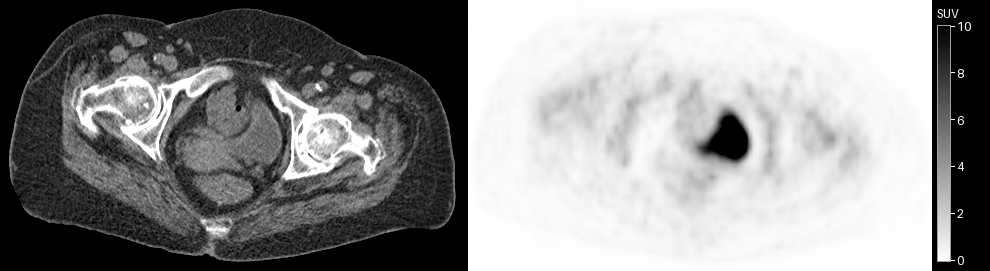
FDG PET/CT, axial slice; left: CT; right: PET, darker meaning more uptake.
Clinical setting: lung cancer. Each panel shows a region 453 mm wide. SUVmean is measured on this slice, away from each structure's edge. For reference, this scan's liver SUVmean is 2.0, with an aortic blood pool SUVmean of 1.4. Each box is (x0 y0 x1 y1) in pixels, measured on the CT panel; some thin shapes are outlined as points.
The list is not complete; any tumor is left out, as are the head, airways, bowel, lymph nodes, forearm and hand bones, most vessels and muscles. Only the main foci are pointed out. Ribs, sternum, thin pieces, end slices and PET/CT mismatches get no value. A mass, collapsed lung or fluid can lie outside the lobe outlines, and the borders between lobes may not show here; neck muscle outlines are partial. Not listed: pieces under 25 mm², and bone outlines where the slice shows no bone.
The slice passes through the pelvis.
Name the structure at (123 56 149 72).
Right iliopsoas muscle, mean SUV 0.9.
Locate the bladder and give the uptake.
At (245 95 280 149) and (208 89 232 121) and (194 125 213 136); peak above the display maximum of SUV 10.
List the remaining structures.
Left femoral vein: (303 84 315 97)
Left gluteus maximus: (243 179 391 237); mean SUV 0.6
Right femoral vein: (163 56 177 70)
Left iliopsoas muscle: (327 91 357 118); mean SUV 1.1
Right pelvic bone: outline 215,65 228,68 231,75 216,81 197,97 189,97 184,92 172,101 158,138 162,160 153,160 123,132 121,128 129,122 145,121 155,113 159,104 158,87 182,81; mean SUV 1.9
Right femoral artery: (153 53 163 63)
Left femoral artery: (316 81 328 92)
Right femur: (72 76 157 132); mean SUV 1.7
Left pelvic bone around the acetabulum: outline 263,78 274,79 284,91 309,107 317,108 317,117 303,131 303,143 316,158 334,161 331,169 288,180 281,178 290,163 292,125 286,114 273,103 261,81; mean SUV 1.9
Left femur: (301 112 384 174); mean SUV 1.3
Coccyx or lowest sacrum: (206 219 228 235)
Right gluteus maximus: outline 70,131 77,134 99,158 154,179 179,205 185,219 183,229 179,232 170,230 79,175 70,166 64,152 64,142; mean SUV 0.6
Increased uptake in or close to the bladder lies at (227 108 282 163); peak above the display maximum of SUV 10.